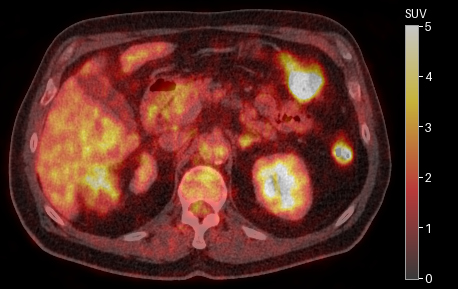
[18F]FDG PET/CT, axial slice; PET fused with CT.
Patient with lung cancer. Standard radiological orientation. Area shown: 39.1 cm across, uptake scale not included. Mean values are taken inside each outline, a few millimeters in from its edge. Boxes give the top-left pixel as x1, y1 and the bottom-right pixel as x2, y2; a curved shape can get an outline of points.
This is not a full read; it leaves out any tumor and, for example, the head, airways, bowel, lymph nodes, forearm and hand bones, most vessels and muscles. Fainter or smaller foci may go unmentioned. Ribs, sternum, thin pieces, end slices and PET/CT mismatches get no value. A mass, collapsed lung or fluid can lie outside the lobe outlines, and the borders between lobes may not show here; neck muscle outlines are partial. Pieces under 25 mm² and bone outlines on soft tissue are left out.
Abdominal level.
Left adrenal gland at x1=236 y1=137 x2=259 y2=149. The gallbladder is at outline 80,70 101,75 123,95 132,109 135,128 128,129 106,103 88,96 80,88 76,77, SUVmean 1.5. Left kidney, x1=253 y1=154 x2=312 y2=219, SUVmean 3.4. The right kidney is at x1=130 y1=154 x2=156 y2=193, SUVmean 2.1. Liver, x1=37 y1=77 x2=138 y2=217 and x1=120 y1=41 x2=175 y2=71 and x1=82 y1=57 x2=107 y2=80, SUVmean 2.5. Pancreas outline 207,78 221,86 225,97 233,95 242,106 255,110 253,119 270,126 275,137 271,139 251,128 240,119 242,112 239,108 212,97 191,99 176,116 168,117 168,106 177,92 194,81: SUVmean 2.2. Stomach, x1=150 y1=77 x2=184 y2=96 and x1=237 y1=41 x2=261 y2=57, SUVmean 1.8. Aorta x1=204 y1=134 x2=227 y2=160: SUVmean 2.3. The inferior vena cava is at x1=159 y1=130 x2=187 y2=151, SUVmean 1.6. Portal and splenic vein, x1=170 y1=100 x2=201 y2=123, SUVmean 1.2. The left deep back muscles are at x1=208 y1=227 x2=278 y2=260, SUVmean 0.9. Right deep back muscles, x1=128 y1=224 x2=190 y2=259, SUVmean 1.1. The vertebrae (parts of two levels) are at x1=177 y1=166 x2=226 y2=225 and x1=185 y1=217 x2=215 y2=248, SUVmean 2.6. Right ribs: x1=40 y1=81 x2=53 y2=103 and x1=31 y1=134 x2=36 y2=149 and x1=45 y1=206 x2=62 y2=223 and x1=124 y1=232 x2=144 y2=240. Left ribs: x1=350 y1=86 x2=360 y2=97 and x1=362 y1=123 x2=369 y2=140 and x1=336 y1=206 x2=353 y2=225 and x1=243 y1=227 x2=266 y2=239.
On PET there is increased uptake at x1=261 y1=162 x2=296 y2=208, in or next to the left kidney (peak above SUV 5, the top of the scale).
There is also increased uptake at x1=287 y1=63 x2=321 y2=99 and x1=335 y1=146 x2=351 y2=159 (highest among them: peak above SUV 5, the top of the scale), outside the named organs. Uptake is also increased at x1=94 y1=168 x2=109 y2=189 (peak SUV 4.8 in this picture).